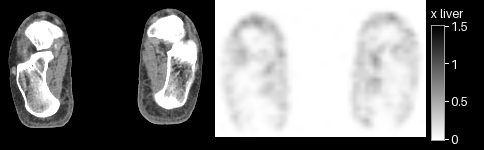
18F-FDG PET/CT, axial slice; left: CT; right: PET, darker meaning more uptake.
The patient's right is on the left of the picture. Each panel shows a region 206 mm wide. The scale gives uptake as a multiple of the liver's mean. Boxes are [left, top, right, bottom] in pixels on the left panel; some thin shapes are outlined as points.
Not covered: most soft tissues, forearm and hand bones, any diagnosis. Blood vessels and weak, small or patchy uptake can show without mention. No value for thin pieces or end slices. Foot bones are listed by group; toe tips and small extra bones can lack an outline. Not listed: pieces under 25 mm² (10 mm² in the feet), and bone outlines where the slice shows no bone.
Ankle or foot level.
Left tarsal bones [148, 15, 196, 108]: about 0.1 x liver. The right tarsal bones are at [17, 20, 61, 116], about 0.1 x liver.